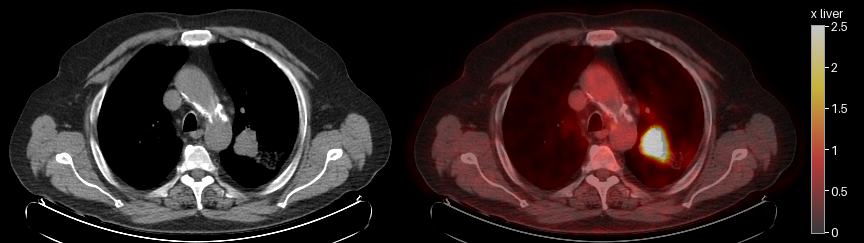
[18F]FDG PET/CT, transverse slice; CT on the left, PET fused with CT on the right.
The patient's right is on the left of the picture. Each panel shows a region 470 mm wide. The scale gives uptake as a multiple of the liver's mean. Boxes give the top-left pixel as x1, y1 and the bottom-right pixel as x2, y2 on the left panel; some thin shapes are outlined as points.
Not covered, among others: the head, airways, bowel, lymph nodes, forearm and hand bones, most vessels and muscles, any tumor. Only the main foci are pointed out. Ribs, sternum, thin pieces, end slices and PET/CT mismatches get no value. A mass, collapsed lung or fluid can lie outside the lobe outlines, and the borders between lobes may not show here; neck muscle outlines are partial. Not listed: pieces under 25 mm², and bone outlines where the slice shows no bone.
Chest.
[{"structure": "left lower lobe", "location": "x1=221 y1=152 x2=270 y2=186"}, {"structure": "left upper lobe", "location": "x1=210 y1=40 x2=297 y2=177", "uptake": "mean uptake 0.3 times the liver's"}, {"structure": "right upper lobe", "location": "x1=98 y1=45 x2=186 y2=188", "uptake": "mean uptake 0.2 times the liver's"}, {"structure": "aorta", "location": "outline 187,67 198,68 209,81 216,112 222,120 229,123 232,130 232,138 227,148 215,151 206,144 205,132 212,119 211,114 203,110 197,102 185,97 176,83 179,72", "uptake": "mean uptake 0.8 times the liver's"}, {"structure": "left deep back muscles", "location": "x1=202 y1=187 x2=230 y2=208", "uptake": "mean uptake 0.4 times the liver's"}, {"structure": "right deep back muscles", "location": "x1=166 y1=187 x2=194 y2=208", "uptake": "mean uptake 0.4 times the liver's"}, {"structure": "left scapula", "location": "outline 331,149 340,149 340,156 330,160 317,179 293,192 284,206 281,206 279,204 293,190 307,184 321,172 327,153"}, {"structure": "right scapula", "location": "outline 61,153 67,153 70,156 74,169 83,180 97,186 116,200 119,200 121,205 117,206 110,196 98,188 83,182 77,176 71,165 68,163 59,162 56,159 56,156"}, {"structure": "sternum", "location": "x1=181 y1=30 x2=211 y2=45"}, {"structure": "vertebrae (parts of two levels)", "location": "x1=183 y1=146 x2=212 y2=171 and x1=182 y1=175 x2=191 y2=179 and x1=203 y1=176 x2=211 y2=180 and outline 182,179 194,182 213,180 200,192 199,202 201,207 198,207 192,188 182,182", "uptake": "mean uptake 0.7 times the liver's"}, {"structure": "right ribs", "location": "x1=91 y1=86 x2=105 y2=121 and outline 91,141 96,145 110,177 116,185 111,183 102,173 93,153 and outline 181,165 183,168 182,173 168,188 166,194 164,196 151,195 154,191 171,181 176,176 178,168"}, {"structure": "left ribs", "location": "outline 270,54 282,61 299,87 306,115 304,134 293,86 and outline 291,164 295,167 289,178 276,189 263,194 and x1=219 y1=180 x2=236 y2=196"}]
A focus of increased uptake lies in the left lung field, in or next to the left upper lobe, at x1=236 y1=126 x2=264 y2=161; peak over 2.5 x liver, where the scale ends.